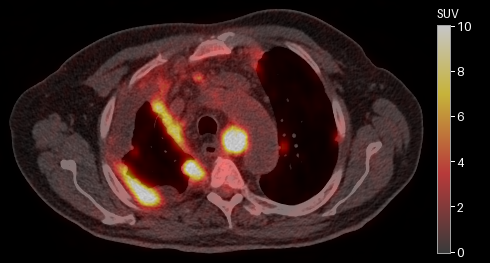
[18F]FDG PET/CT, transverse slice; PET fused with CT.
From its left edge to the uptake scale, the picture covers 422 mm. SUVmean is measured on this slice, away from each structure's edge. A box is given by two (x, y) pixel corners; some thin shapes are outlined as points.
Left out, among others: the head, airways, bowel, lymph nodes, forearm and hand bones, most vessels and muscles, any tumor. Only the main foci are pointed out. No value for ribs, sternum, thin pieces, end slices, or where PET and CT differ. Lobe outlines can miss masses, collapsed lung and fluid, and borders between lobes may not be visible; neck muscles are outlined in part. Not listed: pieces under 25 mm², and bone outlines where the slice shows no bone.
Chest.
The left lower lobe is at (260, 180)-(312, 204). Left upper lobe (258, 48)-(336, 193): SUVmean 0.5. Aorta (223, 91)-(277, 173): SUVmean 1.4. Left deep back muscles, (233, 206)-(265, 228), SUVmean 1.0. The right deep back muscles are at (186, 205)-(223, 228), SUVmean 0.8. The left scapula is at outline (374, 142) (379, 142) (381, 145) (370, 156) (368, 171) (363, 180) (337, 206) (334, 213) (324, 214) (347, 196) (361, 178) (366, 169) (367, 147). Right scapula at outline (62, 160) (72, 160) (75, 163) (77, 184) (100, 206) (120, 216) (131, 214) (134, 221) (104, 222) (101, 211) (76, 187) (73, 174) (62, 167). The sternum is at (190, 33)-(230, 60). The vertebrae (parts of two levels) are at (210, 157)-(243, 187) and outline (209, 194) (215, 194) (226, 202) (232, 199) (240, 199) (229, 211) (229, 222) (223, 209) (207, 198) and (233, 194)-(240, 198) and (246, 205)-(259, 213), SUVmean 2.7. Right ribs: (129, 55)-(165, 85) and (101, 99)-(114, 138) and outline (104, 165) (108, 166) (118, 184) (122, 186) (129, 199) (138, 208) (126, 204) (116, 195) (107, 181). Left ribs: (287, 43)-(319, 74) and (332, 100)-(343, 136) and outline (340, 169) (339, 182) (331, 195) (319, 207) (302, 215) (263, 212) (242, 189) (244, 184) (253, 195) (281, 205) (299, 205) (319, 194).
There is a focus of increased uptake in the chest, near the midline, next to the aorta and the spine (peak above SUV 10, the top of the scale), at (218, 123)-(248, 162). An area of increased uptake lies in the chest, right of the midline, covering (150, 68)-(211, 185); peak above SUV 10, the top of the scale. A focus of increased uptake lies in the chest, right of the midline, next to a right rib, at (112, 160)-(164, 210); peak above SUV 10, the top of the scale. There is a focus of increased uptake in the chest, right of the midline (peak SUV 5.0 in this picture), at (192, 72)-(205, 85). Focal uptake in the left lung field, in or next to the left upper lobe, at (282, 141)-(287, 152): peak SUV 4.0 in this picture. A focus of increased uptake lies in the chest, left of the midline, next to the left upper lobe, at (252, 50)-(262, 72); peak SUV 3.9 in this picture.